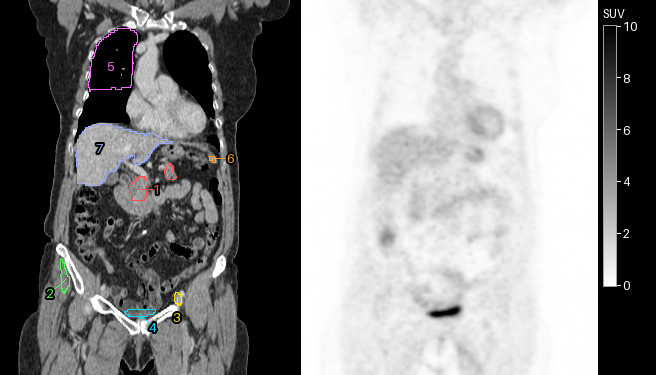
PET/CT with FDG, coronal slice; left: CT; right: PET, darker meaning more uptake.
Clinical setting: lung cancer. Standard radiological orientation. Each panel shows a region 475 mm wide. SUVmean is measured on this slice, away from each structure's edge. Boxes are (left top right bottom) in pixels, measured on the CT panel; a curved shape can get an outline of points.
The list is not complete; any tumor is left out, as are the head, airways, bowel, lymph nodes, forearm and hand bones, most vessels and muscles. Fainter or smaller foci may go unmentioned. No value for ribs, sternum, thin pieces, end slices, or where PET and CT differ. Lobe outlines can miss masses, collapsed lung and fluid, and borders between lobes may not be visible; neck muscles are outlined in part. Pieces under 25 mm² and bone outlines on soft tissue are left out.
The plane lies in the front part of the trunk.
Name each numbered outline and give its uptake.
1: pancreas
2: right gluteus minimus, SUVmean 1.1
3: left external iliac or femoral vein
4: urinary bladder, peak above SUV 10, the top of the scale
5: right upper lobe, SUVmean 0.4
6: spleen
7: liver, SUVmean 2.3
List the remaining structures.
Gallbladder: (105 172 117 183); SUVmean 1.4
Left lower lobe: (207 137 219 149)
Right lower lobe: (76 114 103 136)
Right middle lobe: (82 88 130 123); SUVmean 0.3
Left upper lobe: (163 32 214 117); SUVmean 0.4
Stomach: (160 142 184 160); SUVmean 2.8
Myocardium: (162 96 206 136); SUVmean 2.4
Right atrium: (124 90 152 128); SUVmean 1.4
Left ventricle: (179 105 201 130); SUVmean 2.0
Right ventricle: (146 107 182 138); SUVmean 1.8
Aorta: (135 47 160 104) and (154 204 158 215); SUVmean 1.5
Left external iliac or femoral artery: (179 289 184 295)
Right external iliac or femoral artery: (100 283 105 290)
Right common iliac artery: (138 231 145 235)
Right external iliac or femoral vein: (101 289 109 297)
Portal and splenic vein: outline 124,159 128,159 129,163 140,167 145,172 145,177 144,175 140,175 139,173 126,168 and (159 165 165 170)
Main pulmonary artery: (156 75 178 100); SUVmean 1.6
Right gluteus medius: (53 266 56 276)
Left iliopsoas: (185 261 215 329); SUVmean 1.1
Right iliopsoas: (71 255 98 293) and (68 313 84 331); SUVmean 1.0
Left pubic bone: outline 171,304 178,307 174,314 170,314 156,323 148,335 141,333 141,322 153,317; SUVmean 1.4
Left ilium: (212 255 225 276); SUVmean 0.9
Right acetabulum and pubic bone: outline 95,294 102,296 129,321 136,322 139,326 139,331 131,335 129,330 111,312 105,312 104,314 103,312 98,312 91,305 91,300 89,299; SUVmean 1.0
Right ilium: outline 59,242 65,247 76,273 81,277 83,293 77,293 65,259 56,250; SUVmean 1.1
Left clavicle: (165 13 172 23)
Right clavicle: (131 6 147 25); SUVmean 1.5
Sternum: (146 19 168 29)
Right ribs: (123 21 134 27) and (107 28 115 33) and (94 37 101 44) and (88 51 93 59) and (85 71 89 78) and (84 90 87 98) and (76 109 81 117) and (73 129 76 134) and (68 144 71 153)
Left ribs: (179 22 184 29) and (191 30 201 35) and (204 45 207 50) and (208 64 212 72) and (211 84 215 91) and (213 101 217 108) and (216 118 220 126) and (220 141 222 149)
There is also increased uptake at (81 232 90 241) (peak SUV 4.6 in this picture), outside the named organs.